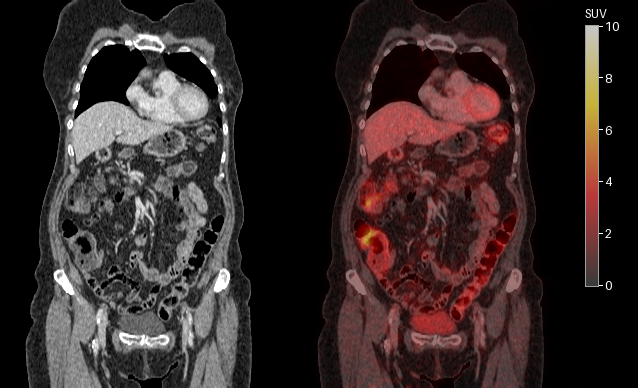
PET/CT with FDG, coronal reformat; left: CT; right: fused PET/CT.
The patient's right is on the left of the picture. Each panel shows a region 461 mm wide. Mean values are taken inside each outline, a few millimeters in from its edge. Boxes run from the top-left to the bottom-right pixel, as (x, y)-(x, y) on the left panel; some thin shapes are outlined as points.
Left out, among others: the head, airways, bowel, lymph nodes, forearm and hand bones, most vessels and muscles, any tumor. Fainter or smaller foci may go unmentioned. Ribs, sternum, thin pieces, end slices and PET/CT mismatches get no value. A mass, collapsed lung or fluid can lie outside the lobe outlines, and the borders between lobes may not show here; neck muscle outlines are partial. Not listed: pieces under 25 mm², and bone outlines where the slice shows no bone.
The plane lies in the front part of the trunk.
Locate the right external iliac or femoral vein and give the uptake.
At (98, 313)-(106, 344); SUVmean 1.4, below the liver.
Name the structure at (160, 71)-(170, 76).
Pulmonary artery.
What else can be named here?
Left pubic bone near the pubic tubercle: (145, 336)-(168, 346); SUVmean 1.2
Stomach: (144, 129)-(185, 156) and (118, 148)-(131, 156); SUVmean 1.0, well below the liver
Right ventricle: (143, 75)-(182, 125); SUVmean 1.9, below the liver
Myocardium: (168, 84)-(208, 121); SUVmean 3.0, above the liver
Right atrium: (125, 81)-(145, 113); SUVmean 1.5, below the liver
Right external iliac or femoral artery: (96, 307)-(102, 321)
Left lower lobe: (218, 120)-(220, 125)
Right pubic bone: (120, 332)-(143, 344); SUVmean 1.4
Portal and splenic vein: (116, 131)-(122, 134)
Left iliopsoas: (193, 283)-(213, 336); SUVmean 0.8
Left external iliac or femoral artery: (185, 306)-(192, 338)
Right femoral artery: (92, 337)-(97, 348)
Right iliopsoas: (73, 291)-(95, 342); SUVmean 1.0
Left upper lobe: (164, 52)-(216, 96); SUVmean 0.4, well below the liver
Left ribs: (179, 47)-(188, 51) and (200, 58)-(205, 63) and (211, 69)-(214, 76) and (217, 84)-(221, 93) and (220, 103)-(224, 111) and (223, 124)-(227, 134) and (221, 152)-(224, 160) and (221, 172)-(223, 175)
Aorta: (142, 73)-(144, 76)
Right middle lobe: (75, 79)-(130, 113); SUVmean 0.4, well below the liver
Right upper lobe: (84, 45)-(143, 81); SUVmean 0.4, well below the liver
Right ilium: (54, 268)-(72, 293); SUVmean 1.1
Left ventricle: (181, 90)-(203, 117); SUVmean 2.5, similar to the liver
Left ilium: (214, 268)-(228, 291); SUVmean 1.2
Left external iliac or femoral vein: (181, 317)-(187, 342)
Urinary bladder: (118, 311)-(163, 335); peak SUV 3.8 in this picture
Right ribs: (105, 41)-(114, 44) and (92, 51)-(97, 55) and (82, 66)-(86, 72) and (75, 84)-(79, 91) and (73, 101)-(77, 108) and (68, 120)-(72, 128) and (68, 146)-(72, 155)
Liver: (71, 101)-(171, 162); SUVmean 2.6
Right lower lobe: (75, 112)-(77, 115)
Sternum: (134, 34)-(163, 51)
Further areas of uptake in the abdomen or pelvis: (68, 229)-(86, 246) and (72, 195)-(87, 207); highest among them: peak SUV 6.3 in this picture.